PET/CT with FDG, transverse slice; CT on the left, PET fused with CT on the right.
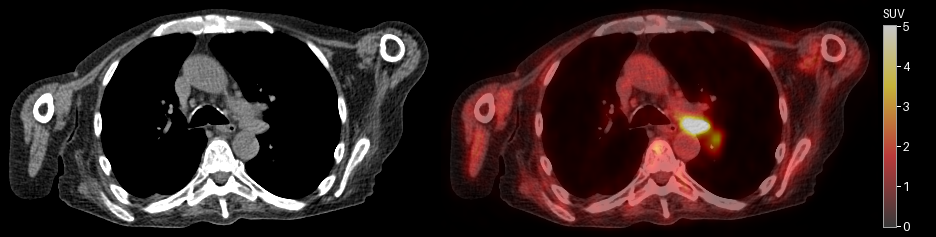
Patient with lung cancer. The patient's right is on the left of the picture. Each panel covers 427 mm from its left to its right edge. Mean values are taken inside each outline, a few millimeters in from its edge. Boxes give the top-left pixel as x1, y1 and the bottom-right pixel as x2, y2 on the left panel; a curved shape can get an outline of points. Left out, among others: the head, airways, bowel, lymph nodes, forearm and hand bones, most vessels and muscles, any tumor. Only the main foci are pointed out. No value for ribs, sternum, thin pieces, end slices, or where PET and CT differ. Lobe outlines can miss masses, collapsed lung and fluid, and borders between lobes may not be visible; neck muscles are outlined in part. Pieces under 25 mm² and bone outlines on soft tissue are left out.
Chest.
Left lower lobe, x1=246 y1=129 x2=338 y2=197, SUVmean 0.3 away from the focus. Right lower lobe, outline 199,131 205,137 204,148 187,182 170,193 146,196, SUVmean 0.5. Left upper lobe, x1=211 y1=34 x2=339 y2=131, SUVmean 0.3. The right upper lobe is at x1=102 y1=35 x2=199 y2=196, SUVmean 0.3. The aorta is at x1=183 y1=57 x2=227 y2=93 and x1=232 y1=131 x2=259 y2=160, SUVmean 1.5. The pulmonary artery is at x1=231 y1=101 x2=250 y2=114. The left deep back muscles are at x1=228 y1=195 x2=258 y2=211, SUVmean 0.9. The right deep back muscles are at x1=188 y1=197 x2=218 y2=213, SUVmean 0.9. Left humerus, x1=380 y1=34 x2=404 y2=61, SUVmean 1.2. Right humerus, x1=33 y1=93 x2=53 y2=121, SUVmean 1.1. Left scapula, outline 362,137 367,138 368,147 351,168 341,192 337,195 335,193 354,147, SUVmean 1.3. The right scapula is at x1=106 y1=199 x2=132 y2=220. Sternum: x1=193 y1=16 x2=232 y2=33. Vertebrae (parts of two levels) x1=203 y1=140 x2=236 y2=173 and outline 231,177 250,189 256,197 249,199 231,190 225,193 212,191 198,202 188,202 206,181 211,180 215,186 222,188 and x1=220 y1=198 x2=228 y2=217: SUVmean 1.8. Right ribs at x1=152 y1=24 x2=165 y2=36 and x1=103 y1=63 x2=117 y2=85 and x1=95 y1=114 x2=101 y2=136 and x1=100 y1=157 x2=110 y2=174 and outline 200,169 205,177 186,199 165,210 148,210 151,204 167,200 182,190 197,176 and x1=111 y1=186 x2=130 y2=203. Left ribs at x1=259 y1=21 x2=273 y2=33 and x1=308 y1=44 x2=328 y2=68 and x1=339 y1=98 x2=345 y2=122 and x1=334 y1=143 x2=342 y2=162 and outline 240,163 245,174 259,186 275,197 298,201 301,207 279,207 262,199 236,176 and x1=319 y1=177 x2=333 y2=194.
Focal uptake in the chest, left of the midline, next to the left upper lobe and the aorta, at x1=239 y1=118 x2=268 y2=134: peak above SUV 5, the top of the scale. A focus of increased uptake lies in the left lower lobe, at x1=272 y1=136 x2=277 y2=142; peak SUV 3.5 in this picture.